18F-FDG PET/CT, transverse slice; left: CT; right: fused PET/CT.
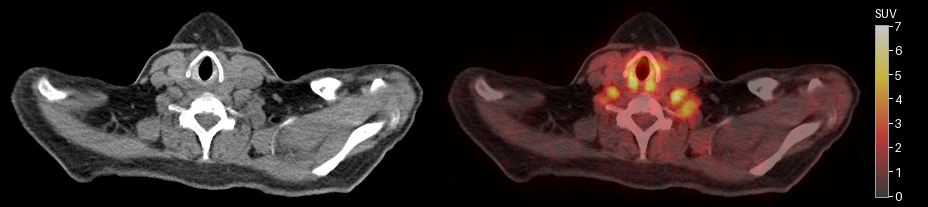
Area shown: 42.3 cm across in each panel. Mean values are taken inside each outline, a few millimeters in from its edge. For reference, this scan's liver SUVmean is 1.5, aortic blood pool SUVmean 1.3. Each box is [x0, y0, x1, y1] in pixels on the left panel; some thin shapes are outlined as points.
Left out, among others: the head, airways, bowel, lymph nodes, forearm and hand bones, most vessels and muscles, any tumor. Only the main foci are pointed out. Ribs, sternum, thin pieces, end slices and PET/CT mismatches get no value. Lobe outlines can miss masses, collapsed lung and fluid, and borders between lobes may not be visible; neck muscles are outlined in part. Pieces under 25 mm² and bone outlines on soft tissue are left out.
Level of the lower cervical spine.
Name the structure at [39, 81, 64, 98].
Right clavicle.
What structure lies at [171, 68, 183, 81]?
Right lobe of the thyroid.
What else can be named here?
Left clavicle: [312, 79, 343, 101]; mean SUV 0.4
Left scapula: outline 377,79 389,87 395,98 395,120 353,147 325,173 314,172 337,155 358,128 382,116 368,94 and [280, 117, 295, 126]; mean SUV 0.8
Cervical vertebra: outline 213,99 240,114 231,114 224,109 226,118 234,120 234,125 219,128 212,135 207,158 204,158 204,148 195,129 182,124 179,119 181,112 168,106 189,109 195,100 207,102
Right paraspinal muscles (part): [165, 126, 197, 154]; mean SUV 0.9
Left paraspinal muscles (part): [213, 131, 244, 161]; mean SUV 1.2
A focus of increased uptake lies in the lower neck, left of the midline, beside the spine, at [231, 87, 260, 119]; SUV up to 6.8 here. A focus of increased uptake lies in the lower neck, near the midline, in front of the spine, at [186, 54, 231, 94]; SUV up to 6.2 here. There is a focus of increased uptake in the lower neck, right of the midline, in front of the spine (SUV up to 5.0 here), at [162, 83, 183, 104].